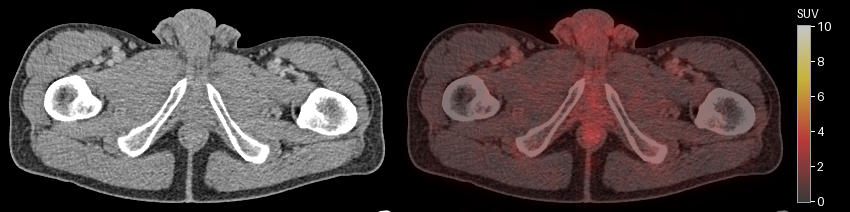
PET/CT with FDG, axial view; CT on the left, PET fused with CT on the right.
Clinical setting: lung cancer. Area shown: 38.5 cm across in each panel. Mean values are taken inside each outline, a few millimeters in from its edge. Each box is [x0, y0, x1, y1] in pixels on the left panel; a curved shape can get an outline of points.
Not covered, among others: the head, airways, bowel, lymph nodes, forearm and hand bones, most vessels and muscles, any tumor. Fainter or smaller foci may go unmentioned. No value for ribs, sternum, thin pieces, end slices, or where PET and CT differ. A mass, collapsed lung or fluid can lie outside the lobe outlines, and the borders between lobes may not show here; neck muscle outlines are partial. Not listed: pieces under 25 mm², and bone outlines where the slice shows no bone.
Pelvic level.
[{"structure": "left gluteus maximus", "location": "[209, 141, 357, 188]", "uptake": "SUVmean about 0.8"}, {"structure": "right gluteus maximus", "location": "[35, 131, 172, 187]", "uptake": "SUVmean about 0.7"}, {"structure": "left iliopsoas", "location": "[294, 80, 309, 92]"}, {"structure": "left inferior pubic (ischiopubic) ramus and ischium", "location": "outline 207,81 220,95 226,113 240,131 268,146 263,162 244,159 236,151 210,102", "uptake": "SUVmean about 1.1"}, {"structure": "right inferior pubic (ischiopubic) ramus and ischium", "location": "outline 184,78 185,91 158,126 145,150 135,156 121,150 118,138 151,121 176,83", "uptake": "SUVmean about 1.1"}, {"structure": "left femur", "location": "[297, 88, 357, 135]", "uptake": "SUVmean about 0.6"}, {"structure": "right femur", "location": "[44, 75, 100, 121]", "uptake": "SUVmean about 0.6"}]